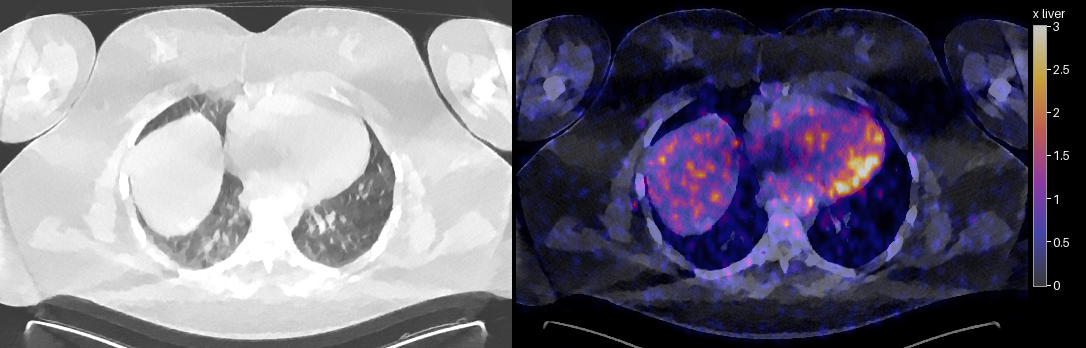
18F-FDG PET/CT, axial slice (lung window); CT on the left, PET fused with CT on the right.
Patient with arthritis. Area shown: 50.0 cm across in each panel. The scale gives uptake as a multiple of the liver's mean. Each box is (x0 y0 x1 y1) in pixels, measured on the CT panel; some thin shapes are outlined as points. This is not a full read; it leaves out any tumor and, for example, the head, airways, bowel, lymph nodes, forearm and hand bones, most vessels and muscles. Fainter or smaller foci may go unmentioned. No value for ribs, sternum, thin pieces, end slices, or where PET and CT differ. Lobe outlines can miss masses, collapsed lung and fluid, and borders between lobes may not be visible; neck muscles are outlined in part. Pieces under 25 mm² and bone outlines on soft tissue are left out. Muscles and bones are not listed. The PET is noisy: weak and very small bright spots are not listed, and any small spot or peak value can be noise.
Level of the lung bases and upper abdomen.
| Structure | Location | Uptake |
|---|---|---|
| liver | (133 114 221 233) | here 1.0 times the whole liver's mean |
| left lower lobe | (292 199 383 267) | mean uptake 0.4 times the liver's |
| right lower lobe | outline 226,173 238,177 243,185 240,201 248,208 251,217 246,235 231,255 217,264 195,270 176,264 150,241 136,211 146,227 158,236 164,239 186,236 212,212 | mean uptake 0.4 times the liver's |
| right middle lobe | outline 204,91 232,101 225,116 223,135 200,110 190,107 183,115 159,124 138,138 144,125 164,108 183,97 | - |
| left upper lobe | (333 125 395 224) | mean uptake 0.3 times the liver's |
| myocardium | outline 337,117 356,120 365,129 367,159 350,184 333,193 312,194 312,188 336,181 354,165 360,151 357,132 350,125 335,125 298,140 287,150 284,150 283,143 304,126 | mean uptake 1.8 times the liver's |
| left atrium | (251 169 307 194) | mean uptake 0.9 times the liver's |
| right atrium | (229 108 263 156) | mean uptake 0.7 times the liver's |
| left ventricle | (286 126 359 188) | mean uptake 1.3 times the liver's |
| right ventricle | (254 92 337 144) | mean uptake 0.8 times the liver's |
| aorta | (278 194 300 215) | mean uptake 1.3 times the liver's |